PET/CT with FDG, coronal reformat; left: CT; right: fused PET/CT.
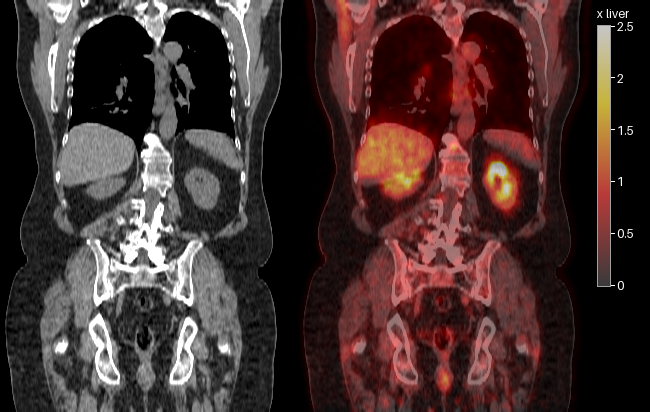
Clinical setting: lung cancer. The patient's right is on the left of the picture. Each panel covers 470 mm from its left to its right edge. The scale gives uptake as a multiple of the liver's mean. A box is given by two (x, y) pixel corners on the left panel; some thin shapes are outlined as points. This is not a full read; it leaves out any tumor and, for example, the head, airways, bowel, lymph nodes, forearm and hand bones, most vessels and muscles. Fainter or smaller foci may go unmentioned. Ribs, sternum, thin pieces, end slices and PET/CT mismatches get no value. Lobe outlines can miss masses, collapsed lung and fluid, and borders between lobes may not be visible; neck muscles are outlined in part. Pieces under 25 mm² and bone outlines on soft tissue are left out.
The plane lies in the back part of the trunk.
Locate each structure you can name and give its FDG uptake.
[{"structure": "left kidney", "location": "(184, 169)-(219, 208)", "uptake": "mean uptake 1.7 times the liver's"}, {"structure": "right kidney", "location": "(87, 178)-(125, 199)", "uptake": "mean uptake 1.3 times the liver's"}, {"structure": "liver", "location": "(61, 122)-(134, 186)", "uptake": "mean uptake on this slice 1.2 times the whole liver's mean"}, {"structure": "left lower lobe", "location": "(176, 97)-(234, 136)", "uptake": "mean uptake 0.3 times the liver's"}, {"structure": "right lower lobe", "location": "(69, 59)-(153, 149) and (124, 69)-(134, 77)", "uptake": "mean uptake 0.4 times the liver's"}, {"structure": "right middle lobe", "location": "(73, 81)-(98, 99) and (100, 78)-(107, 80)"}, {"structure": "left upper lobe", "location": "(165, 12)-(230, 114)", "uptake": "mean uptake 0.2 times the liver's"}, {"structure": "right upper lobe", "location": "(75, 16)-(150, 83)", "uptake": "mean uptake 0.3 times the liver's"}, {"structure": "spleen", "location": "(186, 128)-(239, 168)", "uptake": "mean uptake 0.6 times the liver's"}, {"structure": "aorta", "location": "(159, 97)-(177, 139) and (164, 41)-(182, 61)", "uptake": "mean uptake 0.7 times the liver's"}, {"structure": "pulmonary artery", "location": "(176, 66)-(192, 86)"}, {"structure": "left deep back muscles", "location": "(163, 0)-(169, 2)"}, {"structure": "right deep back muscles", "location": "(129, 0)-(140, 2)"}, {"structure": "left gluteus maximus", "location": "(216, 390)-(226, 411) and (230, 312)-(238, 345) and (225, 375)-(231, 383)", "uptake": "mean uptake 0.1 times the liver's"}, {"structure": "right gluteus maximus", "location": "(42, 284)-(63, 345) and (51, 371)-(74, 411)", "uptake": "mean uptake 0.3 times the liver's"}, {"structure": "left gluteus medius", "location": "(194, 253)-(233, 339)", "uptake": "mean uptake 0.3 times the liver's"}, {"structure": "right gluteus medius", "location": "(66, 243)-(93, 311)", "uptake": "mean uptake 0.4 times the liver's"}, {"structure": "left psoas", "location": "(170, 194)-(179, 217)"}, {"structure": "right psoas", "location": "(129, 181)-(138, 196)"}, {"structure": "left hip bone", "location": "(170, 318)-(196, 386)", "uptake": "mean uptake 0.4 times the liver's"}, {"structure": "left ilium", "location": "(176, 240)-(202, 305)", "uptake": "mean uptake 0.6 times the liver's"}, {"structure": "right hip bone", "location": "(89, 315)-(119, 383)", "uptake": "mean uptake 0.5 times the liver's"}, {"structure": "right ilium", "location": "(86, 240)-(109, 305)", "uptake": "mean uptake 0.7 times the liver's"}, {"structure": "sacrum", "location": "(108, 259)-(177, 296)", "uptake": "mean uptake 0.6 times the liver's"}, {"structure": "left femur", "location": "(220, 343)-(228, 352)"}, {"structure": "right femur", "location": "(56, 340)-(66, 355)"}, {"structure": "right humerus", "location": "(46, 0)-(71, 8)", "uptake": "mean uptake 0.3 times the liver's"}, {"structure": "left scapula", "location": "outline (216, 0) (247, 0) (247, 2) (248, 3) (248, 8) (246, 9) (246, 11) (245, 12) (245, 15) (243, 16) (243, 27) (245, 31) (245, 36) (246, 37) (246, 40) (247, 41) (247, 43) (248, 44) (248, 49) (249, 50) (249, 61) (248, 62) (248, 77) (249, 78) (249, 80) (248, 81) (248, 83) (249, 84) (249, 93) (248, 94) (248, 105) (246, 105) (246, 103) (245, 102) (245, 100) (247, 99) (247, 97) (249, 93) (249, 87) (248, 86) (248, 81) (246, 80) (246, 69) (247, 68) (247, 53) (246, 52) (246, 44) (244, 40) (244, 37) (243, 36) (242, 31) (241, 30) (241, 25) (240, 24) (240, 22) (238, 21) (238, 19) (236, 18) (236, 16) (235, 15) (233, 15) (233, 12) (231, 11) (231, 9) (230, 8) (226, 8) (226, 6) (225, 5) (218, 5) (218, 3) (216, 2)", "uptake": "mean uptake 0.4 times the liver's"}, {"structure": "right scapula", "location": "(48, 44)-(57, 111) and (53, 9)-(69, 24) and (80, 0)-(87, 5)", "uptake": "mean uptake 0.6 times the liver's"}, {"structure": "vertebrae (parts of 11 levels)", "location": "(154, 0)-(166, 8) and (135, 3)-(147, 8) and (140, 9)-(165, 33) and (151, 34)-(162, 43) and (153, 137)-(156, 139) and (142, 140)-(168, 155) and (142, 159)-(170, 180) and (143, 178)-(170, 196) and (132, 200)-(144, 224) and outline (159, 203) (161, 203) (163, 208) (161, 214) (156, 215) (155, 224) (152, 230) (151, 225) (155, 217) (154, 212) and outline (136, 212) (138, 225) (142, 225) (144, 222) (153, 231) (159, 215) (162, 227) (167, 228) (168, 225) (171, 225) (172, 233) (167, 233) (166, 230) (160, 230) (157, 227) (154, 234) (154, 242) (148, 242) (147, 231) (143, 230) (136, 242) (133, 242) (131, 239) (133, 231) (138, 231) (139, 228) (137, 224) (129, 224) (129, 218) (133, 218) and (116, 218)-(124, 224) and (126, 231)-(131, 239) and (155, 234)-(160, 242) and (127, 237)-(159, 255) and outline (121, 243) (123, 243) (123, 246) (126, 247) (126, 252) (129, 256) (131, 255) (131, 253) (136, 253) (134, 258) (125, 258) (125, 256) (127, 255) (126, 252) (121, 252) (119, 258) (116, 258) (116, 256) (113, 255) (112, 252) (110, 252) (110, 250) (115, 250) (116, 253) (120, 253) and (148, 247)-(165, 261)", "uptake": "mean uptake 0.8 times the liver's"}, {"structure": "right ribs", "location": "(136, 16)-(143, 24) and (88, 19)-(101, 27) and (73, 37)-(79, 46) and (69, 50)-(74, 55) and (67, 62)-(72, 68) and (67, 75)-(72, 80) and (67, 87)-(72, 96) and (67, 106)-(71, 118) and (63, 134)-(66, 146) and (56, 172)-(59, 183) and (61, 200)-(65, 205)"}, {"structure": "left ribs", "location": "(177, 9)-(180, 11) and (193, 9)-(208, 18) and (167, 12)-(173, 15) and (222, 28)-(226, 36) and (227, 44)-(232, 49) and (229, 56)-(233, 65) and (230, 72)-(234, 80) and (230, 87)-(234, 96) and (231, 109)-(234, 121) and (235, 137)-(240, 149) and (241, 172)-(244, 183)"}]
On PET there is increased uptake at (191, 162)-(207, 180) and (205, 184)-(211, 196), in or next to the left kidney (highest among them: peak above 2.5 times the liver's mean, the top of the scale). Increased uptake in or close to the right kidney lies at (106, 178)-(110, 183); peak uptake 2.3 times the liver's mean.